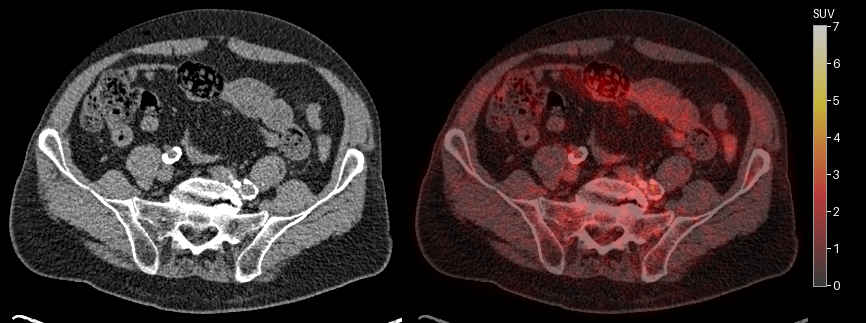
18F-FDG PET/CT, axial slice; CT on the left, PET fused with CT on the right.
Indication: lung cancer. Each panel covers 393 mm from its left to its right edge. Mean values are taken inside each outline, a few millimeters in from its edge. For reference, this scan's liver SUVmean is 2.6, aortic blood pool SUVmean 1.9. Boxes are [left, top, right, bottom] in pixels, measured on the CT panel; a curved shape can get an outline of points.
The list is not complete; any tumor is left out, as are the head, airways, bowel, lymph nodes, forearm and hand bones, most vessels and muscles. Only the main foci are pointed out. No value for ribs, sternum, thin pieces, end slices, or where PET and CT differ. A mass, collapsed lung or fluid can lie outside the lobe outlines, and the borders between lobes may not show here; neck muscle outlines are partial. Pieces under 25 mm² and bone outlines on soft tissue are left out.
Pelvis.
[{"structure": "left iliac artery", "location": "[234, 180, 258, 198]", "uptake": "SUVmean about 2.6, similar to the liver"}, {"structure": "right iliac artery", "location": "[162, 148, 181, 162]"}, {"structure": "left iliac vein", "location": "[211, 166, 233, 184]"}, {"structure": "right iliac vein", "location": "[157, 166, 172, 181]"}, {"structure": "left deep back muscles", "location": "[200, 254, 230, 281]", "uptake": "SUVmean about 0.8"}, {"structure": "right deep back muscles", "location": "[162, 251, 190, 276]", "uptake": "SUVmean about 0.6"}, {"structure": "left gluteus maximus", "location": "[268, 271, 278, 278]"}, {"structure": "right gluteus maximus", "location": "[80, 242, 130, 268]", "uptake": "SUVmean about 0.7"}, {"structure": "left gluteus medius", "location": "outline 357,175 362,177 364,196 356,221 346,230 331,234 299,255 271,264 268,256 274,246 291,229 339,197", "uptake": "SUVmean about 0.7"}, {"structure": "right gluteus medius", "location": "outline 39,154 44,155 62,182 95,203 121,226 125,234 121,248 100,241 46,210 37,179", "uptake": "SUVmean about 0.8"}, {"structure": "left iliacus", "location": "outline 337,157 341,157 338,178 329,191 290,210 274,211 270,207 280,189 293,180 314,191 321,188 327,182", "uptake": "SUVmean about 0.7"}, {"structure": "left psoas", "location": "[251, 155, 285, 188]", "uptake": "SUVmean about 1.0"}, {"structure": "right psoas", "location": "[128, 146, 159, 182]", "uptake": "SUVmean about 0.8"}, {"structure": "right iliacus", "location": "[93, 171, 135, 196] and [76, 169, 85, 179]", "uptake": "SUVmean about 0.9"}, {"structure": "left ilium", "location": "outline 348,148 361,152 361,171 346,187 314,207 270,243 262,256 258,275 249,281 237,281 237,259 270,217 298,214 322,199 336,184", "uptake": "SUVmean about 1.1"}, {"structure": "right ilium", "location": "outline 46,128 58,132 65,162 82,182 109,199 133,199 136,221 158,251 155,273 143,271 134,261 128,234 116,212 66,176 39,147 40,132", "uptake": "SUVmean about 0.9"}, {"structure": "sacrum", "location": "[133, 195, 267, 253]", "uptake": "SUVmean about 1.5"}, {"structure": "vertebra", "location": "[172, 179, 241, 210]", "uptake": "SUVmean about 1.7"}]